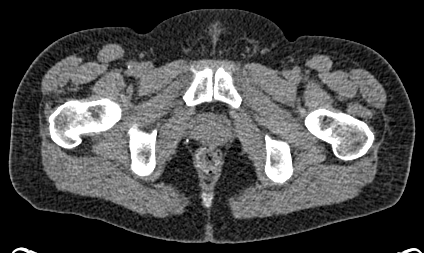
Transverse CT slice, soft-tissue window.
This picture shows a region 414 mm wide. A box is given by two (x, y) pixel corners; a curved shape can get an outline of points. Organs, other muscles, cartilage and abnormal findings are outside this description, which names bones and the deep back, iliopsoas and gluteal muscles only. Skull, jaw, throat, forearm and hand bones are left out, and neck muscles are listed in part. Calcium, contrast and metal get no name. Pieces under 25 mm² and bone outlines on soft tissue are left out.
Pelvis.
On this slice:
- Left ischium: (266, 136)-(293, 183)
- Left pubic bone: (214, 67)-(240, 107)
- Right ischium: (129, 130)-(156, 175)
- Right pubic bone: (183, 68)-(211, 106)
- Coccyx or lowest sacrum: (203, 198)-(211, 206)
- Left femur: (305, 108)-(373, 159)
- Right femur: (49, 98)-(121, 147)
- Left gluteus maximus: (232, 164)-(371, 218)
- Right gluteus maximus: (46, 150)-(183, 215)
- Left iliopsoas: (306, 82)-(330, 104)
- Right iliopsoas: (95, 71)-(123, 93)